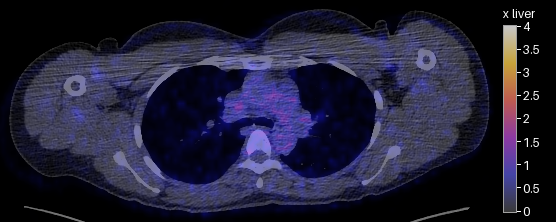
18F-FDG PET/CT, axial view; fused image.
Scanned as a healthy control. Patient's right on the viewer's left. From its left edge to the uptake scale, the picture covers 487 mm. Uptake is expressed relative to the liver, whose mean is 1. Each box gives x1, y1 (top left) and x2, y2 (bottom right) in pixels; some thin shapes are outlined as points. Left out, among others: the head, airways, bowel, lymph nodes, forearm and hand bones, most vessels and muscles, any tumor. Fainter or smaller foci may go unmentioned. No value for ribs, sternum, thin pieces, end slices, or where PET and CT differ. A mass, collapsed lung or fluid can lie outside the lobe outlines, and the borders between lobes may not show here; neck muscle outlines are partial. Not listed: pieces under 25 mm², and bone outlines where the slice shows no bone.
Thoracic level.
| Structure | Location | Uptake |
|---|---|---|
| left lower lobe | x1=281 y1=145 x2=357 y2=177 | mean uptake 0.3 times the liver's |
| right lower lobe | outline 236,136 243,138 239,153 214,180 190,183 164,172 205,161 | mean uptake 0.2 times the liver's |
| left upper lobe | x1=286 y1=65 x2=375 y2=153 | mean uptake 0.2 times the liver's |
| right upper lobe | x1=143 y1=65 x2=245 y2=170 | mean uptake 0.2 times the liver's |
| aorta | x1=246 y1=79 x2=274 y2=106 and x1=275 y1=126 x2=297 y2=153 | mean uptake 0.8 times the liver's |
| pulmonary artery | x1=272 y1=83 x2=304 y2=133 | mean uptake 0.8 times the liver's |
| left deep back muscles | x1=265 y1=171 x2=290 y2=190 | mean uptake 0.3 times the liver's |
| right deep back muscles | x1=229 y1=170 x2=254 y2=190 | mean uptake 0.4 times the liver's |
| left humerus | x1=416 y1=49 x2=435 y2=69 | mean uptake 0.3 times the liver's |
| right humerus | x1=64 y1=75 x2=85 y2=95 | mean uptake 0.3 times the liver's |
| left scapula | x1=362 y1=145 x2=399 y2=184 | - |
| right scapula | x1=114 y1=151 x2=158 y2=192 | - |
| sternum | x1=238 y1=56 x2=274 y2=69 | - |
| vertebrae (parts of two levels) | x1=246 y1=131 x2=270 y2=155 and x1=237 y1=159 x2=282 y2=172 and x1=257 y1=177 x2=261 y2=187 | mean uptake 0.8 times the liver's |
| right ribs | x1=197 y1=59 x2=213 y2=64 and x1=148 y1=68 x2=176 y2=96 and x1=135 y1=126 x2=141 y2=147 and x1=145 y1=157 x2=164 y2=178 | - |
| left ribs | x1=299 y1=57 x2=316 y2=65 and x1=332 y1=62 x2=356 y2=76 and x1=376 y1=93 x2=382 y2=108 and x1=368 y1=123 x2=379 y2=148 | - |